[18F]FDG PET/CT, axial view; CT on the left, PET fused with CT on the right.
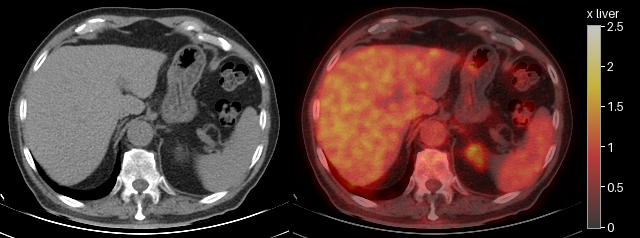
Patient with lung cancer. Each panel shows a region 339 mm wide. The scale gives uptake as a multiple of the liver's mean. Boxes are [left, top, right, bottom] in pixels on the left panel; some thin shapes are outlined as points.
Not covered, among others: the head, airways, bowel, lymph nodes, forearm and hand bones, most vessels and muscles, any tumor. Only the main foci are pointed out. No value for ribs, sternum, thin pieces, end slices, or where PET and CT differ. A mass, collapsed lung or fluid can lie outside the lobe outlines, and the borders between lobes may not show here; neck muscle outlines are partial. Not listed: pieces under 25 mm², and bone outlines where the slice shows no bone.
Lower chest and upper abdomen.
[{"structure": "left kidney", "location": "[176, 147, 181, 156]"}, {"structure": "liver", "location": "[25, 44, 165, 183]", "uptake": "mean uptake on this slice 1.1 times the whole liver's mean"}, {"structure": "right lower lobe", "location": "outline 118,156 119,169 114,184 108,193 97,198 64,195 51,187 37,168 37,165 45,177 59,187 87,192 100,188 111,178"}, {"structure": "spleen", "location": "[197, 107, 257, 191]", "uptake": "mean uptake 0.9 times the liver's"}, {"structure": "stomach", "location": "[161, 46, 205, 122]", "uptake": "mean uptake 0.5 times the liver's"}, {"structure": "aorta", "location": "[127, 120, 152, 145]", "uptake": "mean uptake 0.9 times the liver's"}, {"structure": "inferior vena cava", "location": "[119, 110, 129, 118]"}, {"structure": "portal and splenic vein", "location": "[197, 129, 214, 146]"}, {"structure": "left deep back muscles", "location": "[145, 198, 192, 217]", "uptake": "mean uptake 0.3 times the liver's"}, {"structure": "right deep back muscles", "location": "[93, 198, 134, 216]", "uptake": "mean uptake 0.4 times the liver's"}, {"structure": "vertebrae (parts of two levels)", "location": "[120, 149, 159, 202] and [136, 202, 143, 219]", "uptake": "mean uptake 0.9 times the liver's"}, {"structure": "right ribs", "location": "[34, 53, 45, 70] and [20, 99, 25, 119] and [24, 148, 35, 169] and [117, 177, 121, 186] and [59, 195, 83, 206]"}, {"structure": "left ribs", "location": "[226, 43, 230, 49] and [255, 65, 264, 83] and [260, 110, 265, 128] and [251, 146, 261, 166] and [201, 191, 226, 203]"}]